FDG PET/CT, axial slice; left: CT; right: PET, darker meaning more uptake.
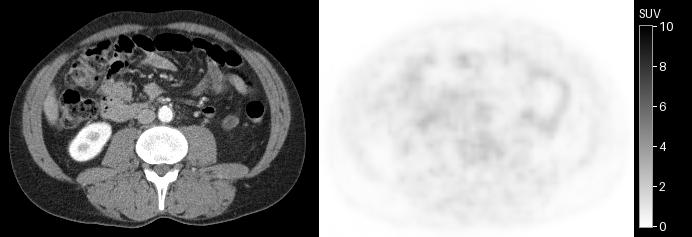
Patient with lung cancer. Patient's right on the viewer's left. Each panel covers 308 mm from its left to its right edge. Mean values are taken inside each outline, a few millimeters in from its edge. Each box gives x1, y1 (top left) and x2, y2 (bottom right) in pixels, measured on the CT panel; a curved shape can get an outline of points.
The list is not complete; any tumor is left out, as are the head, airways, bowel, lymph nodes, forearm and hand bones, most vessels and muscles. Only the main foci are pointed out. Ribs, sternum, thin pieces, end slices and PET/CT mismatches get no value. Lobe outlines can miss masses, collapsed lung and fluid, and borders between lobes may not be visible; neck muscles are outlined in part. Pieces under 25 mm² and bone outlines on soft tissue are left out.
Abdomen.
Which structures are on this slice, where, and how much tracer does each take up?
Structures:
Right kidney: x1=69 y1=122 x2=111 y2=160
Liver: x1=44 y1=88 x2=57 y2=123
Aorta: x1=158 y1=105 x2=172 y2=121
Inferior vena cava: x1=136 y1=108 x2=154 y2=123
Left deep back muscles: x1=169 y1=174 x2=231 y2=215; SUVmean about 0.7
Right deep back muscles: x1=90 y1=179 x2=155 y2=217; SUVmean about 0.8
Left psoas: x1=187 y1=125 x2=215 y2=164; SUVmean about 1.0
Right psoas: x1=104 y1=128 x2=135 y2=167; SUVmean about 0.9
Vertebra: x1=136 y1=127 x2=186 y2=163 and outline 146,171 154,173 159,178 177,171 174,180 166,185 163,209 159,209 158,187 154,181 147,178; SUVmean about 1.6